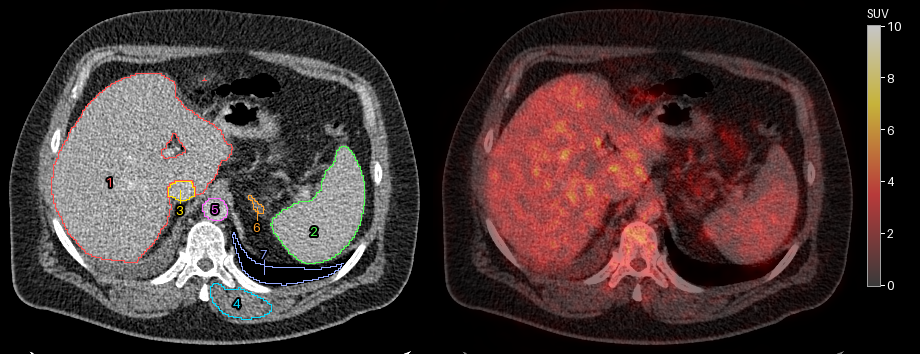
PET/CT with FDG, axial slice; left: CT; right: fused PET/CT.
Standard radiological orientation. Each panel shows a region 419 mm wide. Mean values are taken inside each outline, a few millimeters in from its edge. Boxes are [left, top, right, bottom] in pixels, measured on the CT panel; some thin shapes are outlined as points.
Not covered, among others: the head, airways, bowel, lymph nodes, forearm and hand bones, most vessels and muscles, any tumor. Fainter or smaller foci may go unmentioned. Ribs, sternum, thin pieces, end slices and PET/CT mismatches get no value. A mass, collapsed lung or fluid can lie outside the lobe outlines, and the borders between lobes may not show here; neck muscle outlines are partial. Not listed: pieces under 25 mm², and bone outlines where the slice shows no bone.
Level of the lung bases and upper abdomen.
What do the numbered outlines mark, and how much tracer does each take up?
1: liver, SUVmean 3.0
2: spleen, SUVmean 2.0, below the liver
3: inferior vena cava, SUVmean 2.3, below the liver
4: left deep back muscles, SUVmean 0.9
5: aorta, SUVmean 2.9, similar to the liver
6: left adrenal gland
7: left lower lobe, SUVmean 0.2, well below the liver
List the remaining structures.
Stomach: [213, 101, 278, 139] and [272, 154, 280, 159]; SUVmean 0.7, well below the liver
Portal and splenic vein: [296, 186, 309, 197] and [162, 149, 174, 157]
Right deep back muscles: [119, 281, 198, 310]; SUVmean 1.0
Vertebrae (parts of two levels): [176, 222, 235, 287] and [200, 285, 207, 301]; SUVmean 3.7
Right ribs: [51, 129, 58, 149] and [53, 218, 84, 265] and outline 180,253 184,257 184,264 175,276 160,283 150,282 150,280 154,280 172,268 177,263
Left ribs: [375, 163, 381, 182] and [335, 243, 364, 279] and outline 228,256 231,256 233,266 245,277 271,291 261,293 242,285 225,264